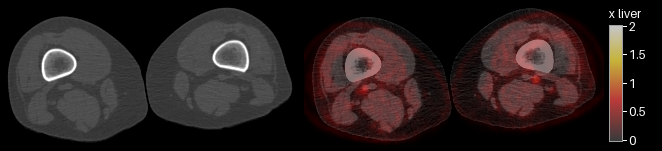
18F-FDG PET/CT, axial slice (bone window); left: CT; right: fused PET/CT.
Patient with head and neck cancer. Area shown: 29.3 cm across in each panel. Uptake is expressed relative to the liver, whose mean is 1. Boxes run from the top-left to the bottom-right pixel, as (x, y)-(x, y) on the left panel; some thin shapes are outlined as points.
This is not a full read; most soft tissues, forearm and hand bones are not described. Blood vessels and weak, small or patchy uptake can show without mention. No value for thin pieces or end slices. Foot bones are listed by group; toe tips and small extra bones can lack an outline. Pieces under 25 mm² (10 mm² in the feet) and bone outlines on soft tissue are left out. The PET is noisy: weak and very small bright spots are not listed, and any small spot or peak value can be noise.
Thigh level.
| Structure | Location | Uptake |
|---|---|---|
| left femur | (212, 40)-(249, 72) | mean uptake 0.2 times the liver's |
| right femur | (41, 48)-(76, 82) | mean uptake 0.2 times the liver's |